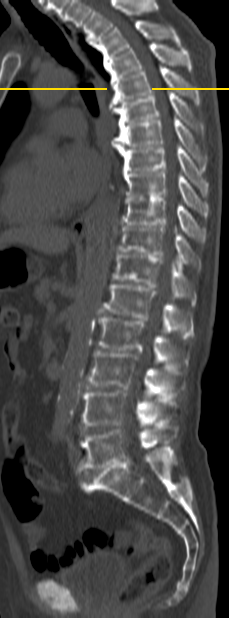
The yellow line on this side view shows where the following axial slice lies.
The line runs through the body of T5.
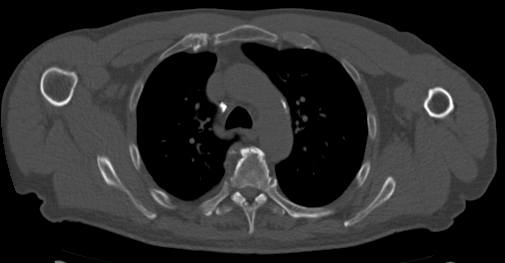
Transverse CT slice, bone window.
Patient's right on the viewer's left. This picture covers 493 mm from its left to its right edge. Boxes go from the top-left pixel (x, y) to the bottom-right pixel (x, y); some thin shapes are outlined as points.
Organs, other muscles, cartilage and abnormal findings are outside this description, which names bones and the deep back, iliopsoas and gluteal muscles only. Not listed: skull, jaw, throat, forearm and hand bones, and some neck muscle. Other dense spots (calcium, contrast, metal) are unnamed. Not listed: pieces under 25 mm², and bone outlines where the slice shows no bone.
The T5 vertebra is at (231, 146) to (270, 189) and (232, 198) to (265, 231). Part of T6 at (217, 206) to (230, 213) and (232, 192) to (245, 200) and (274, 206) to (283, 214) and (255, 194) to (265, 200). Left 2nd rib at (303, 40) to (319, 48). Left 3rd rib at (343, 61) to (359, 83). The left 4th rib is at (368, 113) to (376, 139). Left 5th rib: (357, 163) to (368, 186). Left 6th rib: outline (272, 179) (277, 192) (288, 201) (301, 207) (330, 210) (331, 213) (314, 217) (292, 216) (267, 194) (266, 188). The right 1st rib is at (215, 38) to (223, 42). The right 2nd rib is at (158, 33) to (194, 60). Right 3rd rib at (129, 83) to (142, 111). Right 4th rib at (129, 144) to (139, 169). Right 5th rib: (151, 189) to (174, 208). Right 6th rib: outline (226, 181) (231, 184) (230, 193) (211, 213) (206, 215) (201, 212) (199, 206) (217, 195). Sternum at (215, 24) to (276, 41). Left humerus at (423, 87) to (453, 118). Right humerus: (40, 67) to (77, 106). Left scapula: outline (389, 176) (394, 181) (390, 197) (359, 221) (346, 226) (346, 221) (355, 217) (373, 201). Right scapula at outline (100, 155) (108, 158) (132, 197) (154, 214) (152, 219) (145, 216) (125, 192) (104, 181) (97, 164). Left deep back muscles: (257, 209) to (291, 231). Right deep back muscles at (206, 209) to (245, 229).